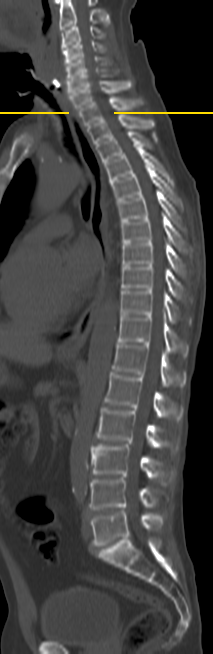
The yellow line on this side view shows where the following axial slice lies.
Level: T1.
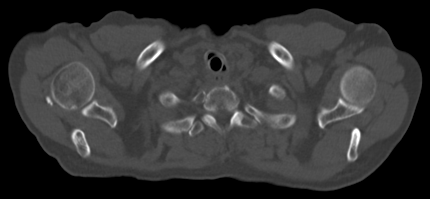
Axial CT, bone window.
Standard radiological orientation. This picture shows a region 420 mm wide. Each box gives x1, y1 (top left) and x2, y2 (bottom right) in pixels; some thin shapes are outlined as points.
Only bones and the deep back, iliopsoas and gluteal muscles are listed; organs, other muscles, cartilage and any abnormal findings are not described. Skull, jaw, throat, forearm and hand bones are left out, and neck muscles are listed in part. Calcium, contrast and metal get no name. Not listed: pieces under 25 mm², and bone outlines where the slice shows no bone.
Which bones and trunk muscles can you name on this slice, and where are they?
Structures:
T1 vertebra: x1=204 y1=86 x2=238 y2=110 and x1=202 y1=117 x2=221 y2=133
Part of T2: x1=230 y1=111 x2=257 y2=128 and x1=188 y1=122 x2=203 y2=135 and x1=204 y1=114 x2=214 y2=119
Left 1st rib: x1=268 y1=85 x2=284 y2=98
Left 2nd rib: x1=244 y1=105 x2=295 y2=127
Right 1st rib: x1=159 y1=93 x2=180 y2=105
Right 2nd rib: x1=162 y1=115 x2=196 y2=132
Left clavicle: x1=267 y1=41 x2=294 y2=71
Right clavicle: x1=136 y1=40 x2=165 y2=71
Left humerus: x1=339 y1=65 x2=375 y2=107
Right humerus: x1=47 y1=62 x2=94 y2=111
Left scapula: x1=317 y1=97 x2=365 y2=127 and x1=347 y1=127 x2=361 y2=161
Right scapula: x1=78 y1=99 x2=116 y2=126 and x1=70 y1=128 x2=90 y2=156
Left deep back muscles: x1=231 y1=129 x2=263 y2=156
Right deep back muscles: x1=190 y1=129 x2=220 y2=156